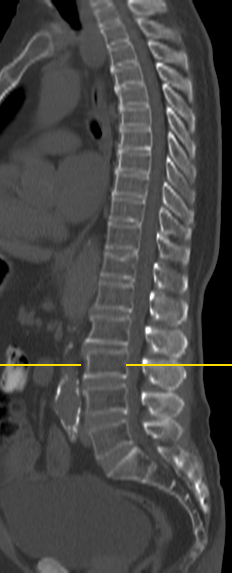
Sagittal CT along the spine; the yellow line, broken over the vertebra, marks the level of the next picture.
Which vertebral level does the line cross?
The line runs through the body of L3.
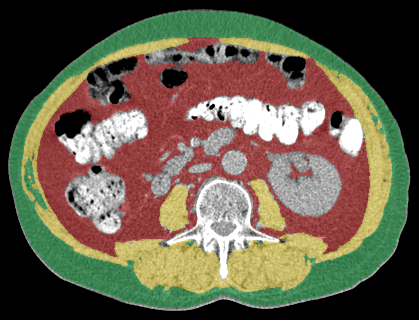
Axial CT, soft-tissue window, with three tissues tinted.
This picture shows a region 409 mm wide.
Tissue areas on this L3 slice:
Green: subcutaneous fat, 196 cm²
Yellow: skeletal muscle, 175 cm²
Red: visceral fat, 271 cm²